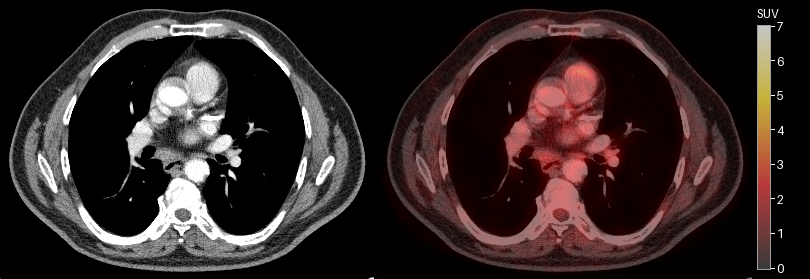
FDG PET/CT, transverse slice; CT on the left, PET fused with CT on the right.
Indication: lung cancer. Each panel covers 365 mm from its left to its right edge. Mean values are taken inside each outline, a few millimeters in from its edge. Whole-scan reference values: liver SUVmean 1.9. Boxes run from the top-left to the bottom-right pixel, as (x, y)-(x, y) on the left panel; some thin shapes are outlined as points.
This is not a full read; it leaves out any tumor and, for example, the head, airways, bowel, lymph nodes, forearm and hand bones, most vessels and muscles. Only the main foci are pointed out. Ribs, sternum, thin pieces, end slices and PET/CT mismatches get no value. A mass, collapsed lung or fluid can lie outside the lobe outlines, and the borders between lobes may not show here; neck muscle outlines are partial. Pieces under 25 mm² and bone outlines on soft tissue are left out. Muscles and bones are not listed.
The slice passes through the chest.
Left lower lobe (203, 154)-(299, 233): SUVmean 0.4, well below the liver. Right lower lobe (77, 155)-(168, 234): SUVmean 0.4, well below the liver. Right middle lobe at (125, 126)-(131, 136). Left upper lobe, (195, 40)-(304, 156), SUVmean 0.3, well below the liver. The right upper lobe is at (69, 35)-(191, 184), SUVmean 0.3, well below the liver. Left atrium: (185, 131)-(196, 139). Aorta, (157, 86)-(187, 110) and (185, 160)-(208, 182), SUVmean 1.9, similar to the liver. Junction of the right ventricular outflow tract and the main pulmonary artery, (185, 60)-(218, 102), SUVmean 2.4, above the liver. Pulmonary artery at (132, 135)-(150, 150) and (231, 155)-(241, 167).